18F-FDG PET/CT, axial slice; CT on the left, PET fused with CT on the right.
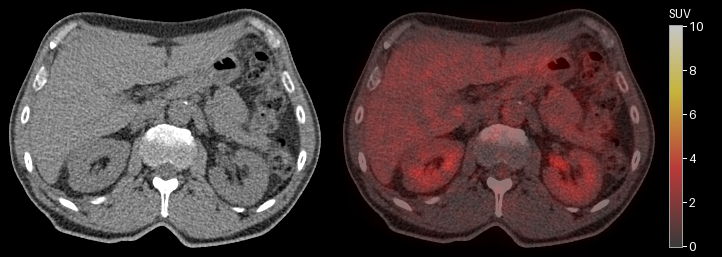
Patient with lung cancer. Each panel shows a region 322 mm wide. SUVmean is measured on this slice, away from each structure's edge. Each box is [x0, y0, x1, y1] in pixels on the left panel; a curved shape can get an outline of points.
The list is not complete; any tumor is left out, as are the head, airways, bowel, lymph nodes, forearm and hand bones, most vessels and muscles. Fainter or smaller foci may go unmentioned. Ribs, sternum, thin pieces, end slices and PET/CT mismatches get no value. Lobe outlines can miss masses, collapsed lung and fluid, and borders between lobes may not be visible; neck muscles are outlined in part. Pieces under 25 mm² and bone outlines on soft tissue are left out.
The slice passes through the abdomen.
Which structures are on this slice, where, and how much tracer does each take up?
Outlined structures:
Left kidney: [209, 149, 268, 205]; SUVmean 2.2
Right kidney: [67, 138, 129, 191]; SUVmean 2.2
Liver: [30, 33, 229, 182]; SUVmean 1.6
Pancreas: [175, 73, 211, 94]; SUVmean 1.4
Stomach: [200, 52, 240, 85]; SUVmean 1.7
Aorta: [167, 99, 191, 123]; SUVmean 1.5
Inferior vena cava: [136, 99, 160, 118]; SUVmean 1.2
Left deep back muscles: [170, 189, 232, 232]; SUVmean 0.7
Right deep back muscles: [90, 187, 159, 226]; SUVmean 0.6
Left psoas: [193, 149, 205, 174]
Right psoas: [129, 149, 139, 172]
Vertebrae (parts of two levels): [146, 124, 192, 145] and [153, 178, 177, 215]; SUVmean 1.3
Right ribs: [33, 75, 45, 89] and [21, 106, 28, 122] and [24, 152, 31, 169] and [59, 198, 76, 209] and [92, 198, 104, 203]
Left ribs: [283, 72, 292, 91] and [297, 106, 303, 122] and [298, 150, 305, 168] and [258, 200, 274, 211] and [235, 207, 243, 211]